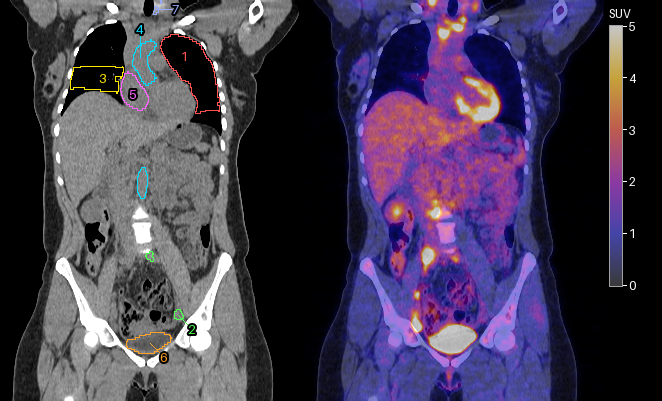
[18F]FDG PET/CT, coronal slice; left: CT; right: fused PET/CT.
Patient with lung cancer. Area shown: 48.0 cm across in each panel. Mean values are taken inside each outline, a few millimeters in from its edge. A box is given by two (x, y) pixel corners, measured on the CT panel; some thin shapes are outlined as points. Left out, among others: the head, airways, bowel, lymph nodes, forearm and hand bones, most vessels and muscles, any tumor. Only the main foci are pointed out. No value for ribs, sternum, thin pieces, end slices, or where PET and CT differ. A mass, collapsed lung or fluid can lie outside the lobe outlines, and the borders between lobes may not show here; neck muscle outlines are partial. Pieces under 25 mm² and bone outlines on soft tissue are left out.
The plane lies in the middle of the trunk.
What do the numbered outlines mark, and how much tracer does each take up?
1: left upper lobe, SUVmean about 0.7
2: left iliac or femoral vein
3: right middle lobe, SUVmean about 0.7
4: aorta, SUVmean about 1.9
5: right atrium, SUVmean about 1.6
6: urinary bladder, peak over SUV 5, where the scale ends
7: left thyroid lobe
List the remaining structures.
Right kidney: (80, 201)-(99, 222); SUVmean about 3.4
Liver: (59, 92)-(170, 205); SUVmean about 2.5
Left lower lobe: (191, 111)-(220, 132); SUVmean about 0.5
Right lower lobe: outline (74, 88) (83, 88) (88, 91) (84, 91) (83, 93) (74, 96) (67, 103) (67, 106) (64, 107) (64, 110) (61, 113) (63, 105) (65, 104) (65, 97) (68, 95) (68, 90) (73, 90) and (106, 92)-(121, 102)
Right upper lobe: (74, 22)-(125, 66); SUVmean about 0.6
Pancreas: (115, 167)-(126, 190) and (151, 142)-(166, 156); SUVmean about 2.1
Spleen: (212, 135)-(215, 145)
Stomach: (165, 124)-(201, 149); SUVmean about 1.4
Right thyroid lobe: (134, 0)-(142, 16); SUVmean about 1.7
Myocardium: outline (164, 79) (178, 79) (187, 84) (195, 103) (193, 113) (189, 119) (170, 123) (159, 119) (151, 110) (150, 101) (152, 97) (156, 110) (169, 118) (179, 118) (188, 111) (190, 101) (183, 88) (177, 83) (164, 83) (162, 81); SUVmean about 4.4
Left ventricle: (151, 82)-(189, 117); SUVmean about 3.3
Left external iliac artery: (174, 296)-(180, 308)
Left iliac artery: (153, 253)-(159, 261)
Right iliac artery: (126, 259)-(133, 269)
Right external iliac artery: (110, 300)-(115, 308)
Right iliac vein: (124, 245)-(133, 258)
Right external iliac vein: (110, 309)-(116, 318)
Inferior vena cava: (120, 187)-(128, 209)
Portal and splenic vein: (112, 144)-(115, 149)
Pulmonary artery: (149, 54)-(164, 68); SUVmean about 2.2
Left gluteus medius: (220, 268)-(241, 334); SUVmean about 1.3
Right gluteus medius: (43, 281)-(62, 333); SUVmean about 0.8
Left gluteus minimus: (214, 281)-(228, 338); SUVmean about 1.0
Right gluteus minimus: (61, 277)-(75, 321); SUVmean about 0.8
Left iliopsoas: outline (157, 223) (160, 223) (166, 230) (170, 241) (175, 245) (184, 262) (192, 287) (209, 271) (214, 260) (217, 260) (214, 280) (197, 308) (191, 314) (185, 314) (157, 252) (157, 236) (155, 235) (155, 225) and (202, 345)-(217, 372); SUVmean about 0.9
Right iliopsoas: (72, 249)-(117, 318) and (73, 349)-(88, 370); SUVmean about 1.1
Left ilium and acetabulum: outline (223, 253) (229, 255) (231, 263) (217, 283) (211, 307) (209, 327) (207, 329) (201, 327) (193, 333) (191, 331) (190, 338) (190, 335) (187, 335) (189, 344) (183, 348) (176, 344) (176, 337) (185, 322) (199, 308) (212, 286) (218, 269) (218, 260); SUVmean about 1.6
Left pubic bone: (147, 349)-(166, 366); SUVmean about 1.5
Right ilium, acetabulum and superior pubic ramus: outline (61, 257) (67, 260) (70, 273) (90, 312) (94, 317) (105, 320) (109, 329) (123, 347) (144, 360) (142, 366) (135, 363) (118, 344) (113, 344) (112, 346) (102, 344) (99, 337) (90, 329) (86, 329) (80, 321) (80, 309) (70, 281) (64, 274) (59, 273) (55, 267) (57, 260); SUVmean about 1.6
Left clavicle: (179, 15)-(193, 25)
Right clavicle: (107, 4)-(116, 14)
Left femur: (190, 328)-(210, 351); SUVmean about 1.3
Right femur: (84, 332)-(97, 348) and (64, 395)-(72, 400)
Left humerus: (249, 0)-(262, 23); SUVmean about 1.2
Vertebrae (parts of three levels): (133, 206)-(146, 216) and (132, 223)-(150, 241) and (146, 249)-(148, 252)
Right ribs: (105, 21)-(115, 23) and (87, 28)-(92, 35) and (74, 49)-(78, 55) and (68, 69)-(71, 78) and (63, 90)-(67, 96) and (58, 105)-(62, 111) and (54, 124)-(58, 136) and (56, 152)-(59, 162) and (58, 176)-(62, 185)
Left ribs: (174, 30)-(184, 35) and (201, 43)-(204, 50) and (213, 62)-(217, 70) and (216, 79)-(220, 85) and (220, 94)-(223, 100) and (221, 105)-(224, 113) and (221, 118)-(225, 130) and (220, 141)-(223, 149) and (220, 165)-(223, 171)
Increased uptake in or close to the urinary bladder lies at (125, 324)-(171, 353); peak over SUV 5, where the scale ends. On PET there is increased uptake at (90, 208)-(95, 214), in or next to the right kidney (peak over SUV 5, where the scale ends).
There is a focus of increased uptake in the chest, near the midline (peak over SUV 5, where the scale ends), at (134, 15)-(161, 40). Focal uptake in the lower neck, right of the midline, next to the right thyroid lobe, at (124, 0)-(132, 6): peak over SUV 5, where the scale ends. There is a focus of increased uptake in the lower neck or upper chest, left of the midline (peak SUV 3.8 in this picture), at (169, 4)-(172, 8).
There is increased uptake outside the named organs at (129, 201)-(132, 203) (peak SUV 4.8 in this picture). Uptake is also increased at (118, 247)-(129, 267), (107, 313)-(117, 331) and (124, 206)-(136, 218) (brightest of these: peak over SUV 5, where the scale ends).